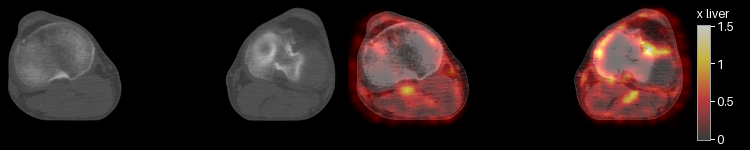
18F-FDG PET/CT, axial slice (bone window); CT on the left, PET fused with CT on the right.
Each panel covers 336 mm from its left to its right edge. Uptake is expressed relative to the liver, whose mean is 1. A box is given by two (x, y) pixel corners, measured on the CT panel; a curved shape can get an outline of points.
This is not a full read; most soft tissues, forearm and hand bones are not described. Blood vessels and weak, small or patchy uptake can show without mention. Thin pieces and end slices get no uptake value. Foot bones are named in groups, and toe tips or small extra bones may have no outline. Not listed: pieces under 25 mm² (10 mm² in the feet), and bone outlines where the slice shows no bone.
Level of the knees.
[{"structure": "left tibia", "location": "(245, 28)-(322, 83)", "uptake": "mean uptake 0.2 times the liver's outside the focus"}, {"structure": "right tibia", "location": "(14, 22)-(94, 86)", "uptake": "mean uptake 0.1 times the liver's"}]
There is a focus of increased uptake at the edge of the left tibia (peak over 1.5 x liver, where the scale ends), at (292, 41)-(321, 55). A blood vessel, other physiologic uptake, inflammation or a lesion can look like this.